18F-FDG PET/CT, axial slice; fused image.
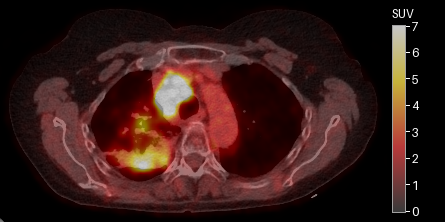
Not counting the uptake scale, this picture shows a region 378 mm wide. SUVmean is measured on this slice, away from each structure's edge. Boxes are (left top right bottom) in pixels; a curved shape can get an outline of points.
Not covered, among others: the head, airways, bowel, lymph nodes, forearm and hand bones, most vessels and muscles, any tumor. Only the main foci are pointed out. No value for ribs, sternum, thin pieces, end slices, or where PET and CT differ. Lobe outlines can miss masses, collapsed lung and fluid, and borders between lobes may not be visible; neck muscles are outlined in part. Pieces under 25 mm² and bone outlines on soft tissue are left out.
Chest.
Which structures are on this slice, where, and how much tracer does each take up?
[{"structure": "left lower lobe", "location": "(221 148 278 175)", "uptake": "SUVmean 0.8"}, {"structure": "right lower lobe", "location": "(122 168 141 180)"}, {"structure": "left upper lobe", "location": "(223 65 301 160)", "uptake": "SUVmean 0.6"}, {"structure": "right upper lobe", "location": "(92 71 157 150) and (142 167 164 179) and (156 121 178 131) and (107 157 116 164)", "uptake": "SUVmean 0.8"}, {"structure": "aorta", "location": "(205 88 237 147)", "uptake": "SUVmean 2.4"}, {"structure": "left deep back muscles", "location": "(198 176 227 196)", "uptake": "SUVmean 1.1"}, {"structure": "right deep back muscles", "location": "(159 177 190 198)", "uptake": "SUVmean 1.2"}, {"structure": "left scapula", "location": "outline 335,115 339,119 327,132 324,146 312,160 295,171 292,176 292,182 288,184 286,181 292,172 310,159 320,148 324,142 325,131 330,119"}, {"structure": "right scapula", "location": "outline 54,118 61,119 65,124 64,139 72,155 95,181 104,184 106,188 81,185 88,178 86,172 67,152 62,139 63,130 53,123"}, {"structure": "sternum", "location": "(164 45 224 64)"}, {"structure": "vertebrae (parts of two levels)", "location": "(181 127 209 155) and outline 182,159 193,173 208,159 223,179 219,180 206,172 196,176 182,173 166,183 165,178", "uptake": "SUVmean 1.5"}, {"structure": "right ribs", "location": "(126 61 143 73) and (89 93 104 113) and (82 125 87 138) and (86 139 94 151) and (165 157 177 175) and (95 159 109 175)"}, {"structure": "left ribs", "location": "(283 79 301 99) and (305 109 310 121) and (302 127 309 139) and (287 147 299 164) and (211 155 224 173) and (244 182 266 187)"}]
A focus of increased uptake lies in the chest, right of the midline, next to the right upper lobe, at (153 71 192 118); peak above SUV 7, the top of the scale. Focal uptake in the chest, right of the midline, next to the right upper lobe and the right lower lobe, at (128 149 167 171): peak above SUV 7, the top of the scale. There is a focus of increased uptake in the chest, right of the midline, next to the right upper lobe (peak SUV 5.2 in this picture), at (137 118 147 131).